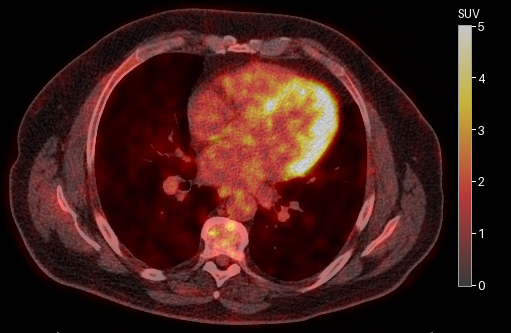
[18F]FDG PET/CT, axial view; PET fused with CT.
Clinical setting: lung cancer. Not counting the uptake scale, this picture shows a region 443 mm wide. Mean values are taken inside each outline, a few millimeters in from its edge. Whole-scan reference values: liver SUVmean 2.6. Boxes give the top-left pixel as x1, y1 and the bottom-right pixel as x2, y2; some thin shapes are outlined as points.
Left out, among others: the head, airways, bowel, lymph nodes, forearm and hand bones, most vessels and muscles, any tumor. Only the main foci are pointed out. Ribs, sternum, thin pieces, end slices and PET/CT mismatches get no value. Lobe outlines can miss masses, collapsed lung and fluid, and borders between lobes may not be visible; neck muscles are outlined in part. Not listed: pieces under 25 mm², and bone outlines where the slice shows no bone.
The slice passes through the chest.
The left lower lobe is at x1=250 y1=199 x2=357 y2=280 and x1=280 y1=198 x2=289 y2=203, SUVmean 0.5, well below the liver. The right lower lobe is at x1=103 y1=179 x2=219 y2=268 and x1=183 y1=164 x2=194 y2=177, SUVmean 0.6, well below the liver. Right middle lobe, x1=96 y1=53 x2=202 y2=183, SUVmean 0.6, well below the liver. Left upper lobe x1=277 y1=104 x2=365 y2=209: SUVmean 0.6, well below the liver. Right upper lobe at x1=96 y1=170 x2=131 y2=201. Myocardium, outline 303,90 320,90 329,96 339,115 339,131 326,154 309,171 287,177 278,170 302,162 323,140 329,123 324,108 317,101 304,101 276,123 250,121 284,96, SUVmean 3.6, above the liver. Left atrium, x1=203 y1=144 x2=279 y2=187, SUVmean 1.9, below the liver. Right atrium, x1=186 y1=93 x2=229 y2=141, SUVmean 1.7, below the liver. The left ventricle is at x1=247 y1=102 x2=328 y2=167, SUVmean 2.6, similar to the liver. Right ventricle x1=218 y1=64 x2=316 y2=120: SUVmean 2.4, similar to the liver. Aorta, x1=226 y1=193 x2=257 y2=220 and x1=229 y1=128 x2=234 y2=135, SUVmean 2.0, below the liver. The left deep back muscles are at x1=224 y1=278 x2=265 y2=303, SUVmean 0.7. The right deep back muscles are at x1=173 y1=273 x2=212 y2=297, SUVmean 0.7. Left scapula at outline 397,216 398,220 390,234 367,254 362,255 365,249 383,232 386,225. Right scapula at outline 58,187 61,188 67,204 74,212 78,227 99,246 99,249 96,249 82,237 72,215 60,206 57,199. The sternum is at x1=225 y1=39 x2=255 y2=52. Vertebrae (parts of three levels) x1=201 y1=218 x2=246 y2=258 and x1=235 y1=222 x2=246 y2=237 and x1=203 y1=264 x2=239 y2=286 and x1=230 y1=264 x2=239 y2=268 and x1=213 y1=292 x2=219 y2=297: SUVmean 2.2. Right ribs: outline 140,44 144,45 148,52 144,54 148,56 124,74 106,98 95,132 94,158 89,171 87,139 96,104 111,72 and outline 96,216 100,216 111,228 122,255 110,246 98,226 and x1=143 y1=270 x2=165 y2=280. The left ribs are at outline 341,67 345,69 365,105 369,135 354,96 335,75 and x1=357 y1=196 x2=373 y2=231 and outline 347,252 349,254 345,263 331,277 314,288 303,292 298,291 314,284 318,276 332,262.